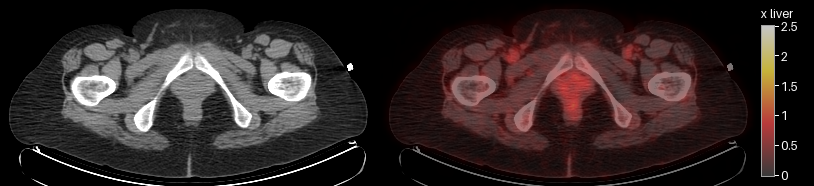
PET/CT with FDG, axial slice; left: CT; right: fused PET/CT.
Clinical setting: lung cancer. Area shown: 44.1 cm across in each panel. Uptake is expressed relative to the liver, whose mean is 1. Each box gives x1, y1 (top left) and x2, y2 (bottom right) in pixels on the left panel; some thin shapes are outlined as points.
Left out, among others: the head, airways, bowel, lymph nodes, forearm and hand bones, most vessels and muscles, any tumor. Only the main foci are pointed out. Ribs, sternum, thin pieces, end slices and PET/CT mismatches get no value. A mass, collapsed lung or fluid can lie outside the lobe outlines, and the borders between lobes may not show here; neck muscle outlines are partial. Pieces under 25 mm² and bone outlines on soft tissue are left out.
Pelvis.
On this slice:
Left gluteus maximus: outline 307,102 313,103 316,109 310,121 266,142 223,149 218,148 215,143 223,134 254,131 278,114; mean uptake 0.2 times the liver's
Right gluteus maximus: outline 69,104 88,113 107,117 127,132 140,135 155,133 162,136 167,144 160,149 146,149 101,135 71,120 66,115; mean uptake 0.2 times the liver's
Left iliopsoas: x1=261 y1=59 x2=275 y2=75
Right iliopsoas: x1=104 y1=58 x2=120 y2=76; mean uptake 0.3 times the liver's
Left ischium and pubic bone: outline 196,53 203,55 234,99 251,115 247,126 242,127 236,122 234,108 221,87 195,66; mean uptake 0.4 times the liver's
Right ischium: x1=134 y1=98 x2=156 y2=131; mean uptake 0.4 times the liver's
Right pubic bone: outline 185,53 189,54 192,66 161,89 168,73
Left femur: x1=268 y1=72 x2=310 y2=101; mean uptake 0.3 times the liver's
Right femur: x1=72 y1=75 x2=115 y2=105; mean uptake 0.3 times the liver's